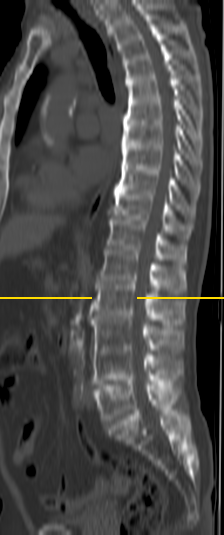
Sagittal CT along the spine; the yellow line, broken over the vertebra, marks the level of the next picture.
The slice is at L2.
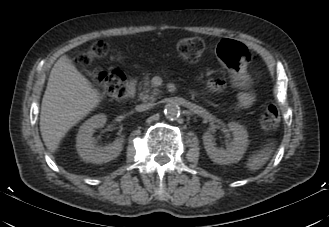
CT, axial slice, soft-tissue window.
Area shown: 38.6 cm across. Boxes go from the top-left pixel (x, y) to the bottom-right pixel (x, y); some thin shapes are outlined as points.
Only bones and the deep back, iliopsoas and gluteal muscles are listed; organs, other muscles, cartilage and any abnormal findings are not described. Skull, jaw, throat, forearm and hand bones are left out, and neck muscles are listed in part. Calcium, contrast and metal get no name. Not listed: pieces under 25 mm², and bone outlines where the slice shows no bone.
| Structure | Location |
|---|---|
| L2 vertebra | (128, 123) to (195, 179) |
| left 10th rib | (286, 115) to (291, 123) |
| left 11th rib | (275, 148) to (283, 164) |
| left 12th rib | (231, 180) to (247, 185) |
| right 10th rib | (30, 103) to (36, 124) |
| right 11th rib | (45, 155) to (57, 171) |
| right 12th rib | (85, 180) to (98, 184) |
| left deep back muscles | (167, 174) to (219, 205) |
| right deep back muscles | (102, 174) to (156, 202) |
| left psoas | (187, 136) to (197, 162) |
| right psoas | (127, 142) to (133, 160) |